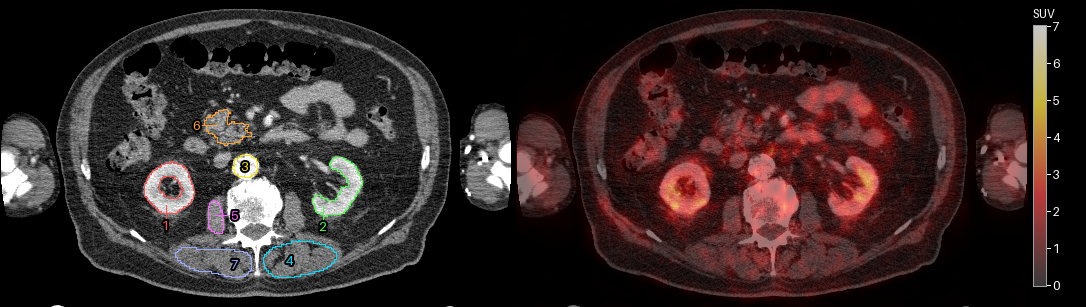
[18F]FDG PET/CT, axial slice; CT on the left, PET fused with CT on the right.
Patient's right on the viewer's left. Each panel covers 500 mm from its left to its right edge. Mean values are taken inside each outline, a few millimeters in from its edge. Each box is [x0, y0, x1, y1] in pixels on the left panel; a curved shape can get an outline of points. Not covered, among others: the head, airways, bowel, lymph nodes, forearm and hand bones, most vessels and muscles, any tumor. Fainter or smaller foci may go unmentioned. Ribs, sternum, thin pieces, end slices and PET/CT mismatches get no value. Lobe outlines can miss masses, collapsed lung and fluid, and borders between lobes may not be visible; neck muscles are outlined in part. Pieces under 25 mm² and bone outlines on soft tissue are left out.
Abdominal level.
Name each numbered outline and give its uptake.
1: right kidney, SUVmean about 2.6
2: left kidney, SUVmean about 2.8
3: aorta, SUVmean about 1.9
4: left deep back muscles, SUVmean about 0.8
5: right psoas, SUVmean about 0.9
6: pancreas, SUVmean about 1.3
7: right deep back muscles, SUVmean about 1.0
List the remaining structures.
Inferior vena cava: [214, 152, 231, 168]
Left psoas: [284, 194, 302, 228]; SUVmean about 0.7
Left humerus: [488, 174, 502, 187]
Right humerus: [16, 183, 29, 195]
Vertebra: [228, 178, 280, 228] and outline 238,232 254,241 271,232 270,243 264,243 259,247 257,255 259,274 255,274 254,249 251,246 243,246 239,239 236,242 228,242 236,237; SUVmean about 1.8
Right ribs: [81, 161, 90, 177] and [131, 229, 143, 240]
Left ribs: [421, 154, 428, 168] and [380, 220, 394, 233]